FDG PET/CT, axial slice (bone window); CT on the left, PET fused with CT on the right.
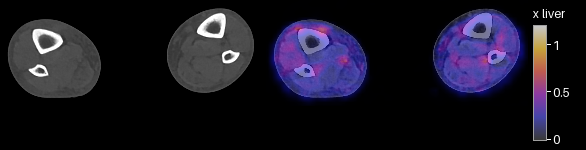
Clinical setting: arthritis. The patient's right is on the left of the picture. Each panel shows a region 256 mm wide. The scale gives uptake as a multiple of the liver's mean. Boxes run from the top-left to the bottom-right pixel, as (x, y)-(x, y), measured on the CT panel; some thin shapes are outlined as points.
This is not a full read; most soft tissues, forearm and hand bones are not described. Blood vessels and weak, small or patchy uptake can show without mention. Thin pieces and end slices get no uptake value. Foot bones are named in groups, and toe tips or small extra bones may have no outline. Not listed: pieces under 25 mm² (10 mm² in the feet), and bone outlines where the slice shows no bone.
Lower legs.
| Structure | Location | Uptake |
|---|---|---|
| left fibula | (222, 49)-(239, 63) | - |
| right fibula | (28, 63)-(47, 76) | - |
| left tibia | (197, 12)-(227, 37) | mean uptake 0.2 times the liver's |
| right tibia | (31, 28)-(63, 54) | mean uptake 0.2 times the liver's |